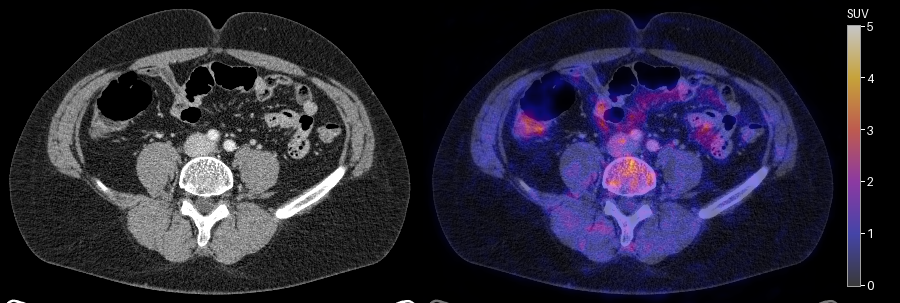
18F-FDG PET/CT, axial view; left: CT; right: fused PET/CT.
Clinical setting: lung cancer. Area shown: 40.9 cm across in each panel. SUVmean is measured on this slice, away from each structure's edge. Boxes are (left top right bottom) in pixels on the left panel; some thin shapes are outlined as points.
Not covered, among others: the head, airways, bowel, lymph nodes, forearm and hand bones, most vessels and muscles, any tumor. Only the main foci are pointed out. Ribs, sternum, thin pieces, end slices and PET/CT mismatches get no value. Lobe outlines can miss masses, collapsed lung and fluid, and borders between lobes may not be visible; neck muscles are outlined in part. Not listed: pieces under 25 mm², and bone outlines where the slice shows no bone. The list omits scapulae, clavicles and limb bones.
Level of the iliac crests.
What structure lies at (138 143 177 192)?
Right psoas, SUVmean 0.9.
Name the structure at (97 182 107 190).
Right hip bone.
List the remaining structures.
Left iliac artery: (223 140 236 150)
Left iliac vein: (205 143 216 152)
Right iliac artery: (206 130 219 141)
Inferior vena cava: (186 134 204 153)
Left deep back muscles: (212 208 274 261); SUVmean 1.0
Vertebra: (180 157 233 195) and outline 183,202 190,203 203,217 210,216 220,205 227,208 227,215 211,225 207,243 202,246 198,244 198,227 194,219 181,210; SUVmean 2.2
Right deep back muscles: (129 208 194 258); SUVmean 1.1
Left hip bone: outline 338,167 344,167 344,173 321,198 293,215 278,218 280,208 313,190; SUVmean 0.9
Left psoas: (235 148 276 192); SUVmean 0.9